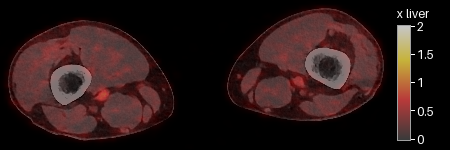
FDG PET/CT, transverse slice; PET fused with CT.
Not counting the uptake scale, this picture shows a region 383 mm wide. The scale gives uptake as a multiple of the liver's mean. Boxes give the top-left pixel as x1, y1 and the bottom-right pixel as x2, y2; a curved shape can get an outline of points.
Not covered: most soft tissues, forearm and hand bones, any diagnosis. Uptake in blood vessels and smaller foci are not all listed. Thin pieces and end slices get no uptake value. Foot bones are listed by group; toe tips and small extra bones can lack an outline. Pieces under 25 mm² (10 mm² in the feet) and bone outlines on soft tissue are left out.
Thigh level.
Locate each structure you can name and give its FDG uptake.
| Structure | Location | Uptake |
|---|---|---|
| left femur | x1=306 y1=46 x2=351 y2=88 | about 0.1 x liver |
| right femur | x1=51 y1=63 x2=91 y2=104 | about 0.1 x liver |